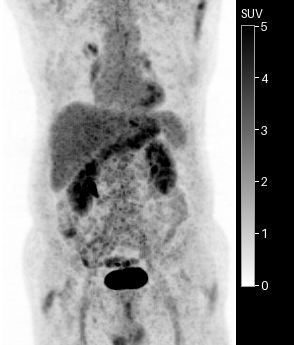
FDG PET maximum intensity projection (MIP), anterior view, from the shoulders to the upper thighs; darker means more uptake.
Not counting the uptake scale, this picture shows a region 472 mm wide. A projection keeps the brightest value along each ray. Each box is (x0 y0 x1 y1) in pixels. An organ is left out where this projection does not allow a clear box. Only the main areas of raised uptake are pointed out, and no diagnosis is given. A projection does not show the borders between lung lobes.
From top to bottom:
Heart: (91 65 168 113); SUV up to 4.8 here
Liver: (49 102 170 195); around SUV 3.2 as projected
Spleen: (145 111 190 162); around SUV 2.5 as projected
Left kidney: (140 146 179 197); peak above the display maximum of SUV 5
Right kidney: (64 157 103 219); peak above the display maximum of SUV 5
Bladder: (103 260 148 291); peak above the display maximum of SUV 5
An area of increased uptake lies over the liver, covering (101 137 131 155); peak above the display maximum of SUV 5. Focal uptake in the left arm or shoulder, at (197 2 204 9): SUV up to 4.4 here. A focus of increased uptake lies in the right lung field, in or next to the upper lobe of the right lung, at (87 44 97 53); SUV up to 4.3 here.
Further areas of uptake project over the abdomen or pelvis at (66 229 76 236), (114 262 121 267) and (105 261 111 267); brightest of these: peak above the display maximum of SUV 5.